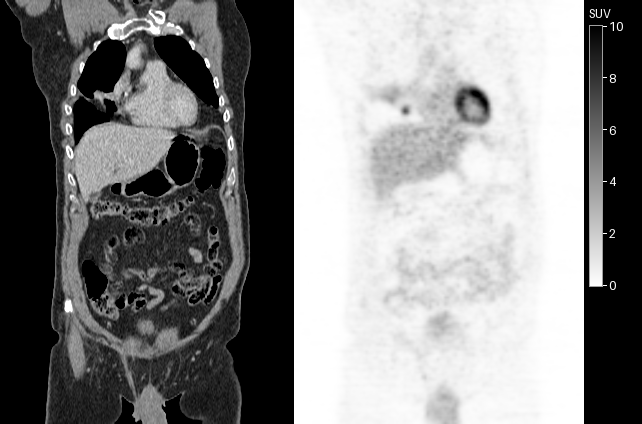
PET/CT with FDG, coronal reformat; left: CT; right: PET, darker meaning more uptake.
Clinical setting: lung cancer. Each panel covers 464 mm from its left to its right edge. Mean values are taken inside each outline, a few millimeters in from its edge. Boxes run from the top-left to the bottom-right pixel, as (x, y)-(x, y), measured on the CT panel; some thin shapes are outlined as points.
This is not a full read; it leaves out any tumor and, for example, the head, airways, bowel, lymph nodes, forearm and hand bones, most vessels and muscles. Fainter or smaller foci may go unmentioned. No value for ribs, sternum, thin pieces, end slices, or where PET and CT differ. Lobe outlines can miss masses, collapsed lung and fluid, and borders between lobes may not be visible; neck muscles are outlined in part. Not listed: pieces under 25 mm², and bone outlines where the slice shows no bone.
The plane lies in the front part of the trunk.
On this slice:
Gallbladder: (88, 191)-(100, 202)
Liver: (74, 124)-(175, 202); SUVmean 2.9
Right lower lobe: (84, 111)-(108, 125)
Right middle lobe: (74, 98)-(95, 142) and outline (109, 77) (117, 77) (114, 83) (111, 84) (110, 91) (110, 84) (105, 82) (94, 83) (93, 87) (84, 90) (84, 95) (79, 89) (84, 84) (91, 83) (96, 79) (108, 79); SUVmean 0.4, well below the liver
Left upper lobe: (154, 36)-(218, 106); SUVmean 0.5, well below the liver
Right upper lobe: (77, 39)-(124, 87); SUVmean 0.5, well below the liver
Stomach: (119, 133)-(199, 196); SUVmean 0.5, well below the liver
Myocardium: (161, 81)-(198, 127); SUVmean 6.5, well above the liver
Right atrium: (109, 75)-(128, 112); SUVmean 1.9, below the liver
Left ventricle: (172, 88)-(193, 123); SUVmean 5.7, above the liver
Right ventricle: (129, 68)-(177, 128); SUVmean 2.5, similar to the liver
Aorta: (125, 45)-(142, 68)
Pulmonary artery: (147, 60)-(163, 68)
Right ilium: (63, 298)-(71, 312)
Left clavicle: (149, 11)-(164, 23); SUVmean 0.8
Sternum: (122, 19)-(159, 37)
Right ribs: (107, 23)-(124, 38) and (93, 41)-(99, 50) and (79, 62)-(83, 72) and (70, 86)-(74, 95) and (65, 105)-(70, 113) and (65, 124)-(70, 132) and (65, 146)-(71, 157) and (68, 174)-(73, 183)
Left ribs: (162, 23)-(182, 35) and (190, 39)-(193, 48) and (205, 58)-(208, 67) and (213, 77)-(218, 87) and (219, 96)-(222, 104) and (223, 111)-(228, 121) and (228, 137)-(232, 149) and (228, 169)-(234, 183)